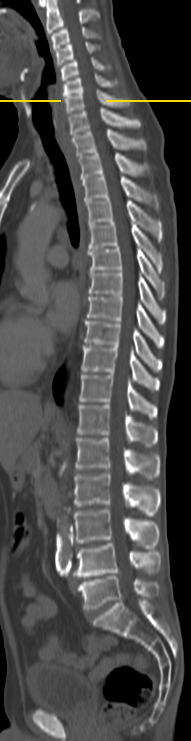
The yellow line on this side view shows where the following axial slice lies.
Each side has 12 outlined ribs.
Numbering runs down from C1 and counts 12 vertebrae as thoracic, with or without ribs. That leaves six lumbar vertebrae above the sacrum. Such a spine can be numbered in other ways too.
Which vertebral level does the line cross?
The line crosses the C7 vertebral body.
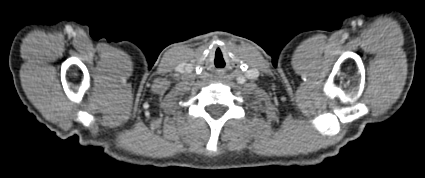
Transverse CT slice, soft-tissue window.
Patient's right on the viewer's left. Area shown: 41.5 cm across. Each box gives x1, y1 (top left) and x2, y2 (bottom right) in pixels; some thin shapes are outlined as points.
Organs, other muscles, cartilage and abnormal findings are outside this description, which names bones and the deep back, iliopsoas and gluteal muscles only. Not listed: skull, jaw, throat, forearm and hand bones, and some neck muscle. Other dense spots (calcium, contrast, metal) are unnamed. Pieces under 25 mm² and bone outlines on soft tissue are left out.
On this slice:
C7: outline 210,85 223,85 233,96 243,99 241,103 235,98 232,101 235,107 243,110 243,115 232,116 221,125 215,149 207,147 212,130 204,117 189,113 189,106 179,104 188,102
Left clavicle: x1=310 y1=114 x2=338 y2=134
Left humerus: x1=324 y1=51 x2=364 y2=104
Right humerus: x1=61 y1=57 x2=89 y2=103
Left scapula: x1=334 y1=102 x2=367 y2=122
Right scapula: x1=75 y1=112 x2=92 y2=125
Left paraspinal muscles (part): x1=223 y1=120 x2=250 y2=145
Right paraspinal muscles (part): x1=181 y1=120 x2=206 y2=144